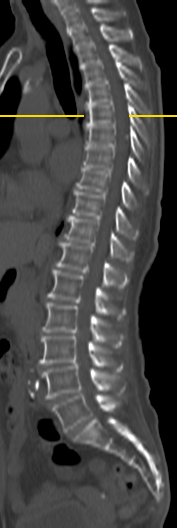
The yellow line on this side view shows where the following axial slice lies.
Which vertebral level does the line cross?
The line crosses the T6 vertebral body.
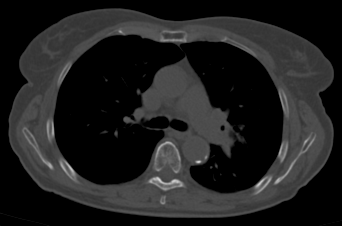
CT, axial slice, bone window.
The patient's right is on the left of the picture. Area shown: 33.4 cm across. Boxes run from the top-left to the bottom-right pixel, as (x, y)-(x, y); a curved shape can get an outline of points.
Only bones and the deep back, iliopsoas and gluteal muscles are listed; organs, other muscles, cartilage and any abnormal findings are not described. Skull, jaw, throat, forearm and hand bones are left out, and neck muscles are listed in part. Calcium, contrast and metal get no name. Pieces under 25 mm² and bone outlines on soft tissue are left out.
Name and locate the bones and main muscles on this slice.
On this slice:
- Part of T5: (160, 195)-(165, 203)
- T6 vertebra: (154, 141)-(181, 172) and (148, 176)-(185, 189)
- Left 3rd rib: (229, 40)-(256, 57)
- Left 4th rib: (279, 90)-(288, 117)
- Left 5th rib: (277, 142)-(287, 163)
- Left 6th rib: (252, 176)-(271, 194)
- Right 4th rib: (57, 62)-(70, 86)
- Right 5th rib: (46, 119)-(53, 143)
- Right 6th rib: (60, 159)-(77, 181)
- Sternum: (160, 30)-(186, 41)
- Left scapula: (274, 133)-(315, 183)
- Right scapula: (23, 128)-(53, 168)
- Left deep back muscles: (169, 190)-(199, 206)
- Right deep back muscles: (128, 186)-(159, 203)